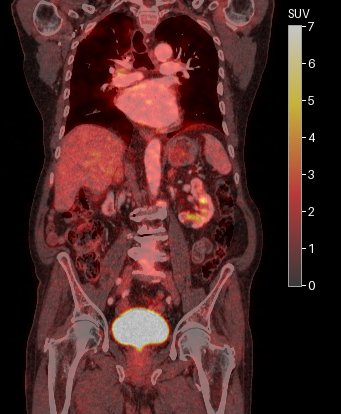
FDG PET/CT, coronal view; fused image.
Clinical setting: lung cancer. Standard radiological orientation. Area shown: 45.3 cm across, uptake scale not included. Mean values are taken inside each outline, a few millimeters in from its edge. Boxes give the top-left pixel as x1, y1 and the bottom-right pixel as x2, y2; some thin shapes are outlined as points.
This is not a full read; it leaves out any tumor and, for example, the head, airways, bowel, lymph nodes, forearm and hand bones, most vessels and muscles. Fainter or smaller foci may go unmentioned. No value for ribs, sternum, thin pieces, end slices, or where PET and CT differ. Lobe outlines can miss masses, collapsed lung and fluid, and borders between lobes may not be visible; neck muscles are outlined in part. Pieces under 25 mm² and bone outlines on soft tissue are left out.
The plane lies in the middle of the trunk.
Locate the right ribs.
At x1=110 y1=0 x2=123 y2=9 and x1=130 y1=6 x2=137 y2=14 and x1=85 y1=23 x2=94 y2=31 and x1=71 y1=42 x2=77 y2=47 and x1=67 y1=56 x2=73 y2=63 and x1=65 y1=71 x2=70 y2=79 and x1=64 y1=89 x2=68 y2=98 and x1=64 y1=106 x2=68 y2=116 and x1=59 y1=126 x2=64 y2=138 and x1=55 y1=147 x2=59 y2=158 and x1=50 y1=173 x2=52 y2=182.
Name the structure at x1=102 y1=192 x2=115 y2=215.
Right kidney, SUVmean about 1.9.
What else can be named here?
Pancreas: x1=199 y1=175 x2=203 y2=178
Portal and splenic vein: x1=196 y1=166 x2=201 y2=170
Right femur: x1=44 y1=321 x2=100 y2=413; SUVmean about 0.7
Right humerus: x1=33 y1=0 x2=61 y2=35; SUVmean about 0.5
Right ilium and acetabulum: outline 60,252 66,252 70,268 78,285 94,305 99,308 104,317 107,327 107,349 105,351 102,348 103,338 101,337 100,339 97,330 93,326 89,324 73,324 71,321 75,303 67,273 57,258; SUVmean about 0.9
Left atrium: x1=121 y1=80 x2=174 y2=125; SUVmean about 2.3
Left iliopsoas: outline 171,216 178,226 186,247 190,289 207,289 213,278 219,273 217,281 206,296 187,311 183,309 181,295 175,285 171,266 169,243; SUVmean about 0.8
Right upper lobe: x1=70 y1=12 x2=130 y2=81; SUVmean about 0.7
Left femur: x1=178 y1=328 x2=234 y2=413; SUVmean about 0.7
Right iliac artery: x1=107 y1=297 x2=111 y2=303 and x1=116 y1=278 x2=120 y2=283
Left inferior pubic (ischiopubic) ramus: x1=150 y1=368 x2=160 y2=384
Right adrenal gland: x1=112 y1=166 x2=122 y2=183
Spleen: x1=204 y1=134 x2=230 y2=174; SUVmean about 1.8
Left iliac vein: outline 163,277 172,287 176,289 178,295 178,303 176,305 173,302 171,293 161,282; SUVmean about 1.4
Left ribs: x1=160 y1=9 x2=166 y2=15 and x1=197 y1=20 x2=209 y2=28 and x1=213 y1=37 x2=219 y2=43 and x1=218 y1=50 x2=223 y2=60 and x1=219 y1=68 x2=223 y2=77 and x1=217 y1=83 x2=221 y2=94 and x1=219 y1=102 x2=223 y2=113 and x1=222 y1=122 x2=227 y2=135 and x1=228 y1=145 x2=233 y2=157 and x1=235 y1=173 x2=237 y2=182
Left gluteus minimus: x1=213 y1=287 x2=225 y2=337; SUVmean about 0.7
Right iliopsoas: outline 120,235 123,235 127,243 126,255 115,282 104,298 102,305 98,307 83,291 74,272 83,282 96,287 100,283 104,258; SUVmean about 0.9
Right gluteus medius: x1=39 y1=272 x2=60 y2=335; SUVmean about 0.8
Liver: x1=54 y1=124 x2=123 y2=211; SUVmean about 2.3
Left kidney: x1=177 y1=179 x2=213 y2=227; SUVmean about 2.8
Right scapula: x1=68 y1=9 x2=76 y2=16
Left gluteus medius: x1=224 y1=275 x2=240 y2=337; SUVmean about 0.9
Left acetabulum and ischium: x1=179 y1=353 x2=182 y2=357
Stomach: x1=167 y1=136 x2=199 y2=165; SUVmean about 1.8
Urinary bladder: x1=112 y1=312 x2=168 y2=344; peak over SUV 7, where the scale ends
Aorta: x1=144 y1=138 x2=160 y2=196 and x1=154 y1=42 x2=171 y2=58; SUVmean about 2.3
Vertebrae (parts of 7 levels): outline 126,0 141,0 142,4 149,7 154,5 156,0 174,0 172,2 163,2 156,5 157,10 141,10 139,9 140,5 138,3 and x1=139 y1=12 x2=158 y2=26 and x1=144 y1=27 x2=150 y2=31 and x1=156 y1=202 x2=163 y2=204 and outline 165,210 165,215 162,218 154,217 149,219 142,217 137,221 130,218 135,216 139,217 150,215 and x1=137 y1=225 x2=164 y2=233 and x1=128 y1=235 x2=166 y2=253 and x1=130 y1=254 x2=166 y2=264 and x1=133 y1=267 x2=163 y2=276; SUVmean about 1.5
Right clavicle: x1=82 y1=4 x2=93 y2=13
Right lower lobe: x1=65 y1=101 x2=131 y2=141; SUVmean about 0.6
Right gluteus minimus: outline 61,267 66,275 71,302 63,320 53,330 63,296; SUVmean about 0.8
Right inferior pubic (ischiopubic) ramus: x1=116 y1=365 x2=124 y2=381
Left upper lobe: x1=156 y1=14 x2=217 y2=105; SUVmean about 0.7
Left humerus: x1=222 y1=0 x2=253 y2=26; SUVmean about 0.5
Left adrenal gland: x1=167 y1=167 x2=174 y2=176
Left ilium and acetabulum: outline 228,263 232,265 233,269 221,284 212,304 209,312 209,332 204,334 197,330 189,331 179,340 178,346 177,344 174,348 176,349 176,356 173,359 169,353 177,323 189,310 195,308 207,296 218,281 222,267; SUVmean about 0.9
Right iliac vein: x1=116 y1=264 x2=132 y2=294; SUVmean about 1.9
Pulmonary artery: x1=112 y1=72 x2=141 y2=86 and x1=160 y1=61 x2=179 y2=75; SUVmean about 2.3
Left clavicle: x1=192 y1=0 x2=202 y2=8
Right middle lobe: x1=69 y1=78 x2=113 y2=106; SUVmean about 0.9
Left lower lobe: x1=183 y1=84 x2=221 y2=131 and x1=168 y1=132 x2=174 y2=136; SUVmean about 0.6
Left scapula: x1=209 y1=1 x2=217 y2=8 and x1=226 y1=22 x2=236 y2=29
On PET there is increased uptake at x1=186 y1=214 x2=198 y2=218 and x1=200 y1=199 x2=204 y2=202, in or next to the left kidney (brightest of these: peak SUV 4.9 in this picture).